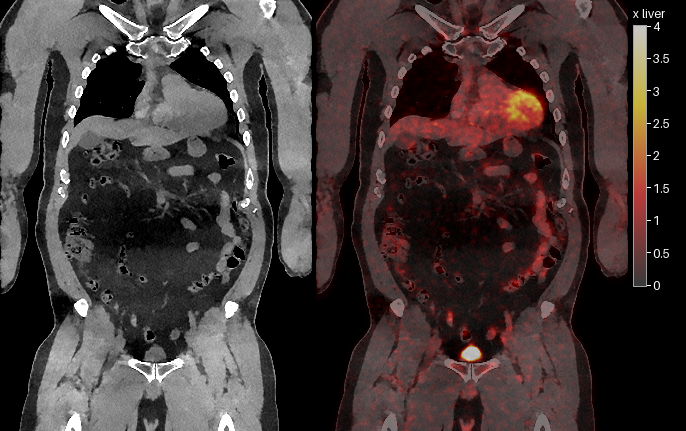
18F-FDG PET/CT, coronal view; left: CT; right: fused PET/CT.
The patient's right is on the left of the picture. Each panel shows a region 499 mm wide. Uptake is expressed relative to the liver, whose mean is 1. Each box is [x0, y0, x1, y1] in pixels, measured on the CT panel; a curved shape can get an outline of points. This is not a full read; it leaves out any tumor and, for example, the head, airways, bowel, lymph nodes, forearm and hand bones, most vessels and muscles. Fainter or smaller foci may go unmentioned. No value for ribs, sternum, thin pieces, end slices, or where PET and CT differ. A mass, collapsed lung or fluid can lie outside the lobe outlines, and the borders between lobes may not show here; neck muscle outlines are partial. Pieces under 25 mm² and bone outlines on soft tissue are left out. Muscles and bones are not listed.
The plane lies in the front part of the trunk.
Anatomy and uptake:
Urinary bladder: [144, 346, 165, 360]; peak above 4 times the liver's mean, the top of the scale
Gallbladder: [79, 130, 103, 148]; mean uptake 0.5 times the liver's
Liver: [67, 114, 184, 150]; here 0.9 times the whole liver's mean
Right middle lobe: [74, 77, 141, 123]; mean uptake 0.2 times the liver's
Left upper lobe: outline 192,49 202,51 207,59 213,61 218,67 226,81 226,88 232,100 232,108 235,113 231,113 224,99 216,91 188,79 173,68 171,62 185,51 and [236, 116, 238, 131]; mean uptake 0.2 times the liver's
Right upper lobe: [87, 50, 143, 85]; mean uptake 0.2 times the liver's
Stomach: [142, 145, 168, 160] and [187, 136, 206, 155]; mean uptake 0.6 times the liver's
Myocardium: [182, 90, 226, 128]; mean uptake 1.7 times the liver's
Right atrium: [134, 89, 148, 115]; mean uptake 0.8 times the liver's
Left ventricle: [195, 97, 221, 123]; mean uptake 1.8 times the liver's
Right ventricle: [152, 80, 199, 130]; mean uptake 1.0 times the liver's
Aorta: [147, 71, 153, 80]
Left iliac artery: [188, 314, 195, 334]
Right external iliac or femoral artery: [116, 329, 121, 339]
Left external iliac or femoral vein: [185, 330, 194, 348]
Right external iliac or femoral vein: [113, 337, 125, 354]; mean uptake 0.6 times the liver's
Pulmonary artery: [163, 74, 181, 81]; mean uptake 0.8 times the liver's